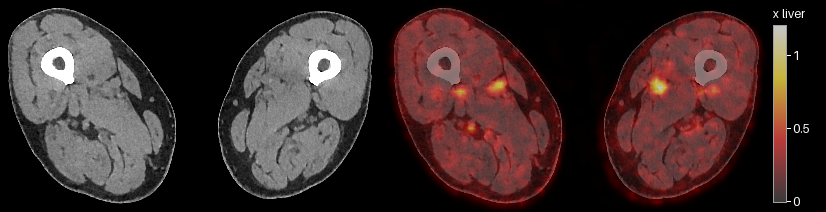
18F-FDG PET/CT, transverse slice; left: CT; right: fused PET/CT.
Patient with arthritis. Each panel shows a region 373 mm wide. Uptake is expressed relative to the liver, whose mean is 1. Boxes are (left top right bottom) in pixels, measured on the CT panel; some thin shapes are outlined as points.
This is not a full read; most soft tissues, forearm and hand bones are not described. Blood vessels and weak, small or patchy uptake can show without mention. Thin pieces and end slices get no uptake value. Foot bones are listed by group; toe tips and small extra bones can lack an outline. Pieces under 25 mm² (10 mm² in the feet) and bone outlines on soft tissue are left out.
Thigh level.
[{"structure": "left femur", "location": "(308 48 341 84)", "uptake": "about 0.1 x liver"}, {"structure": "right femur", "location": "(41 45 74 83)", "uptake": "about 0.1 x liver"}]